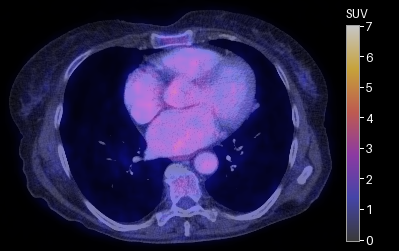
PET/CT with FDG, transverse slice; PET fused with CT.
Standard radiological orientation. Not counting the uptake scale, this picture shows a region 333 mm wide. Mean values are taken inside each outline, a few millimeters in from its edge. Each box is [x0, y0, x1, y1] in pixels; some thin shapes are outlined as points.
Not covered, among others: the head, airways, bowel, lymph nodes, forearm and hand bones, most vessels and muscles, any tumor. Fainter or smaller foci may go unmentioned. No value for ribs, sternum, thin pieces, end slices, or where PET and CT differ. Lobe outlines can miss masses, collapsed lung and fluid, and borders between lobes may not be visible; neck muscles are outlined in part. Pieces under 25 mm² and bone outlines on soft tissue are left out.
Chest.
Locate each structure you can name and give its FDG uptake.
[{"structure": "lower lobe of the left lung", "location": "[206, 94, 292, 212]", "uptake": "mean SUV 0.6"}, {"structure": "lower lobe of the right lung", "location": "[61, 100, 169, 221]", "uptake": "mean SUV 0.6"}, {"structure": "middle lobe of the right lung", "location": "[64, 48, 154, 113]", "uptake": "mean SUV 0.4"}, {"structure": "upper lobe of the left lung", "location": "outline 223,39 242,43 262,54 282,80 286,93 269,96 258,104 255,71 243,56 212,42", "uptake": "mean SUV 0.5"}, {"structure": "heart muscle", "location": "[195, 59, 255, 126]", "uptake": "mean SUV 1.6"}, {"structure": "left atrium", "location": "[149, 105, 217, 155]", "uptake": "mean SUV 2.3"}, {"structure": "right atrium", "location": "[123, 68, 162, 122]", "uptake": "mean SUV 2.2"}, {"structure": "left ventricle", "location": "[190, 70, 242, 119]", "uptake": "mean SUV 2.0"}, {"structure": "right ventricle", "location": "[155, 46, 223, 79]", "uptake": "mean SUV 2.1"}, {"structure": "aorta", "location": "[163, 79, 188, 106] and [195, 153, 217, 173]", "uptake": "mean SUV 2.5"}, {"structure": "left paraspinal muscles", "location": "[192, 217, 225, 232]", "uptake": "mean SUV 0.9"}, {"structure": "right paraspinal muscles", "location": "[150, 219, 182, 235]", "uptake": "mean SUV 1.0"}, {"structure": "left scapula", "location": "[298, 167, 311, 182]"}, {"structure": "sternum", "location": "[152, 31, 190, 47]"}, {"structure": "vertebrae (parts of two levels)", "location": "[158, 167, 215, 226] and [184, 220, 189, 233]", "uptake": "mean SUV 1.8"}, {"structure": "right ribs", "location": "[64, 51, 89, 81] and [55, 105, 61, 127] and [59, 145, 69, 178] and outline 86,202 99,213 121,225 143,224 157,213 159,214 148,226 118,230 99,219 89,209"}, {"structure": "left ribs", "location": "[276, 67, 288, 89] and [292, 107, 299, 127] and [289, 140, 295, 167] and outline 278,188 279,193 262,215 246,219 229,218 224,215 243,216 252,213 262,207"}]